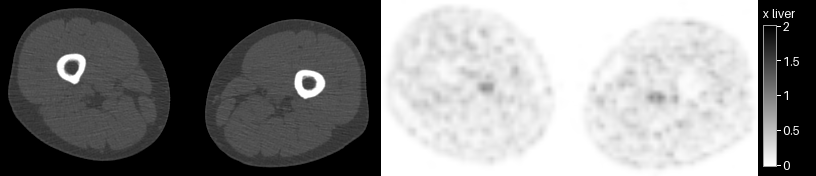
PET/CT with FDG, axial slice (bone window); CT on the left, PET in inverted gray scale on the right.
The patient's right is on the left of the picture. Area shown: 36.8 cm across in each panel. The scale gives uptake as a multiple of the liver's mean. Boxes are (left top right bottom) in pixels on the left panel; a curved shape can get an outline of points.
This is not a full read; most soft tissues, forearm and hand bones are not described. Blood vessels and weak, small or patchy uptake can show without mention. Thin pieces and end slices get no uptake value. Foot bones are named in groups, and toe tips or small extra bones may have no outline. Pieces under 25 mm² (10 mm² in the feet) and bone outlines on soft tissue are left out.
Thigh level.
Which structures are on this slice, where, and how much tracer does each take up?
On this slice:
Left femur: (293 68 325 99); about 0.1 x liver
Right femur: (56 52 86 84); about 0.1 x liver